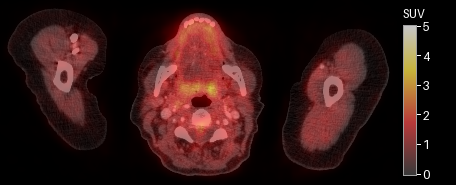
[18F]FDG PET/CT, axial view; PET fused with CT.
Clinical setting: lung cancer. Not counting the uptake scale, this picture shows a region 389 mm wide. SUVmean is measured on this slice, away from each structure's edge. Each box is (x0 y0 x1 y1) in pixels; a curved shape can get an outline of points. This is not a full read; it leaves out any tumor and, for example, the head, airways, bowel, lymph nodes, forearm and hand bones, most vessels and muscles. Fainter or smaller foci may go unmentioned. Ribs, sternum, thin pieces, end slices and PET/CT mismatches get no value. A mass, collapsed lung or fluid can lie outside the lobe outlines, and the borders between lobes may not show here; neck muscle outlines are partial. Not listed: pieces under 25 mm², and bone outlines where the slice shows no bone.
Level of the upper cervical spine.
| Structure | Location | Uptake |
|---|---|---|
| left humerus | (323 76 342 107) | mean SUV 0.8 |
| right humerus | (54 61 72 92) | mean SUV 0.8 |
| cervical vertebrae (parts of two levels) | (192 109 209 125) and (178 128 193 142) and (175 128 179 136) and (209 129 225 142) | - |